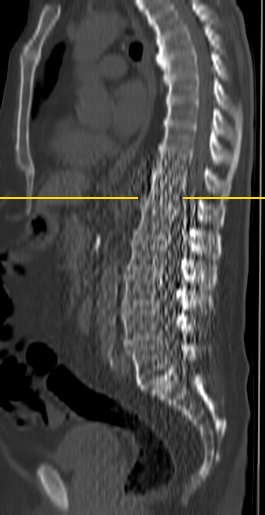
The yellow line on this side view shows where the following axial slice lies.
The line crosses the T12 vertebral body.
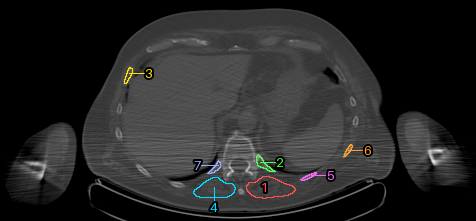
CT, axial slice, bone window.
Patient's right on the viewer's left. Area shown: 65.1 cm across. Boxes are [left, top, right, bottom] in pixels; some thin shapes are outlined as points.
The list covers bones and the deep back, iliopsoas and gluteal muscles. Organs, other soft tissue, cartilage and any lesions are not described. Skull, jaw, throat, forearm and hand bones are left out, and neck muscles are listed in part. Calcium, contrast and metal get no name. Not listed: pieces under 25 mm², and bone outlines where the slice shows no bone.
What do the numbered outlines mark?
1: left deep back muscles
2: left 12th rib
3: right 7th rib
4: right deep back muscles
5: left 11th rib
6: left 10th rib
7: right 12th rib
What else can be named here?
Part of T11: [238, 189, 243, 194]
T12 vertebra: [222, 132, 256, 180]
Left 7th rib: [335, 67, 345, 81]
Left 8th rib: [350, 97, 355, 106]
Left 9th rib: [353, 116, 357, 125]
Right 8th rib: [117, 103, 121, 113]
Right 9th rib: [116, 129, 121, 138]
Right 10th rib: [136, 164, 149, 175]
Right 11th rib: [169, 181, 184, 187]
Sternum: [233, 46, 239, 48]
Left humerus: [428, 151, 431, 156]